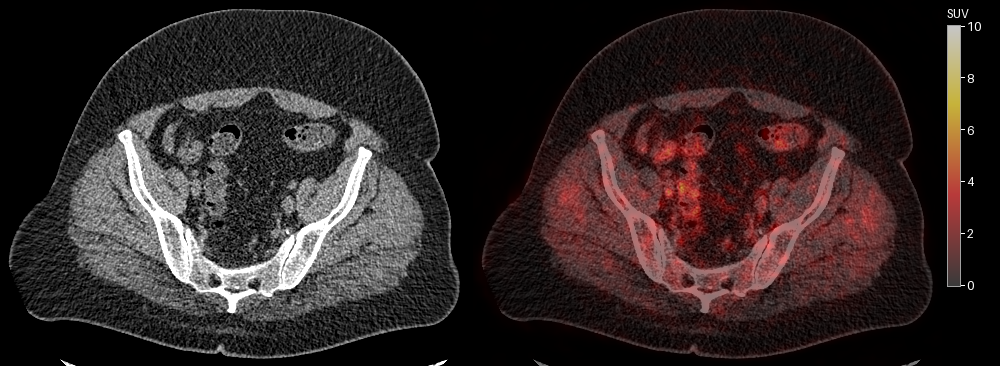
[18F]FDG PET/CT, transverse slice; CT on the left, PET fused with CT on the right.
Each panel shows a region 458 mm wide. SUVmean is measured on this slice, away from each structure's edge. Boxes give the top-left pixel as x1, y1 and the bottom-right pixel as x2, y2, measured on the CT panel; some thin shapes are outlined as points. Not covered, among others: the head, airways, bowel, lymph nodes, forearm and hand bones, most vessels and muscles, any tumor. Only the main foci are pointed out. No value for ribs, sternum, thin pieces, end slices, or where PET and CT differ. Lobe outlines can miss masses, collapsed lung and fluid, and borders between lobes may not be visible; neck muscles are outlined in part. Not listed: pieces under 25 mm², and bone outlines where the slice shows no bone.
The slice passes through the pelvis.
| Structure | Location | Uptake |
|---|---|---|
| left iliac artery | x1=289 y1=180 x2=295 y2=188 | - |
| right iliac artery | x1=192 y1=171 x2=197 y2=176 | - |
| left iliac vein | x1=282 y1=195 x2=294 y2=213 | - |
| right iliac vein | x1=190 y1=180 x2=200 y2=196 | - |
| left deep back muscles | x1=244 y1=297 x2=266 y2=314 | SUVmean 1.1 |
| right deep back muscles | x1=204 y1=294 x2=226 y2=307 | - |
| left gluteus maximus | x1=282 y1=254 x2=406 y2=311 | SUVmean 1.0 |
| right gluteus maximus | outline 75,231 109,241 180,283 188,292 191,302 188,307 162,304 87,267 76,248 | SUVmean 1.0 |
| left gluteus medius | x1=324 y1=174 x2=417 y2=260 | SUVmean 1.7 |
| right gluteus medius | x1=72 y1=155 x2=160 y2=254 | SUVmean 1.6 |
| left gluteus minimus | outline 369,161 380,171 374,197 362,216 343,230 335,231 335,226 355,204 361,177 | SUVmean 1.0 |
| right gluteus minimus | outline 115,148 123,152 126,179 141,207 151,217 151,227 142,224 129,210 110,176 110,151 | SUVmean 1.2 |
| left iliopsoas | x1=295 y1=152 x2=357 y2=222 | SUVmean 1.2 |
| right iliopsoas | x1=138 y1=146 x2=186 y2=213 | SUVmean 1.3 |
| left ilium | outline 359,148 368,149 371,156 363,168 354,204 326,232 300,281 294,287 282,288 282,269 296,235 313,221 325,217 341,199 358,165 | SUVmean 1.7 |
| right ilium | outline 125,129 131,132 144,185 162,208 180,220 183,228 188,248 188,271 181,281 167,264 155,220 130,184 129,160 119,139 119,134 | SUVmean 1.8 |
| sacrum | outline 187,231 191,232 202,257 218,268 230,271 263,265 276,256 284,241 292,237 294,240 280,269 281,288 276,288 271,296 247,294 237,300 234,311 229,311 229,300 225,296 215,291 198,291 187,282 190,267 | SUVmean 1.7 |
Further areas of uptake in the abdomen or pelvis: x1=206 y1=182 x2=213 y2=193; peak SUV 5.8 in this picture.